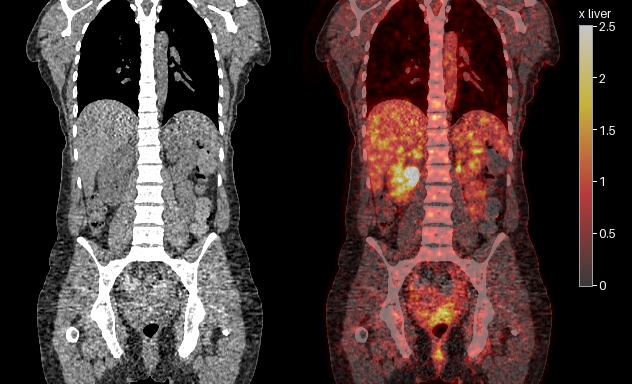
[18F]FDG PET/CT, coronal view; left: CT; right: fused PET/CT.
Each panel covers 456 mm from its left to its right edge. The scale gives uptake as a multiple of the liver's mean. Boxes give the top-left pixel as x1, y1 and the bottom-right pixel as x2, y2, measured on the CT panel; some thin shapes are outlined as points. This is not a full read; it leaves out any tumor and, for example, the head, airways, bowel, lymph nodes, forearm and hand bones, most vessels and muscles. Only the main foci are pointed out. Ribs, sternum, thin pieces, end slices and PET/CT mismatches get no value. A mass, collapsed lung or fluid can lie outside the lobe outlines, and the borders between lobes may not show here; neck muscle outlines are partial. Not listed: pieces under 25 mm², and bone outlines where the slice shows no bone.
The plane lies in the back part of the trunk.
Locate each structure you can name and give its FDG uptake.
| Structure | Location | Uptake |
|---|---|---|
| right adrenal gland | x1=130 y1=133 x2=133 y2=143 | - |
| left kidney | x1=165 y1=129 x2=194 y2=172 | mean uptake 1.2 times the liver's |
| right kidney | x1=98 y1=147 x2=133 y2=204 | mean uptake 1.6 times the liver's |
| liver | x1=78 y1=100 x2=133 y2=195 | mean uptake on this slice 1.1 times the whole liver's mean |
| left lower lobe | x1=162 y1=56 x2=218 y2=128 | mean uptake 0.3 times the liver's |
| right lower lobe | x1=76 y1=43 x2=139 y2=115 | mean uptake 0.3 times the liver's |
| left upper lobe | x1=156 y1=0 x2=216 y2=71 | mean uptake 0.2 times the liver's |
| right upper lobe | x1=79 y1=0 x2=139 y2=61 | mean uptake 0.2 times the liver's |
| spleen | x1=175 y1=111 x2=219 y2=154 | mean uptake 0.9 times the liver's |
| aorta | x1=155 y1=32 x2=168 y2=115 | mean uptake 0.9 times the liver's |
| pulmonary artery | x1=172 y1=48 x2=178 y2=59 | - |
| left gluteus maximus | x1=201 y1=289 x2=243 y2=383 | mean uptake 0.2 times the liver's |
| right gluteus maximus | x1=55 y1=337 x2=91 y2=383 and x1=57 y1=302 x2=64 y2=330 | mean uptake 0.2 times the liver's |
| left gluteus medius | x1=200 y1=239 x2=228 y2=320 | mean uptake 0.2 times the liver's |
| right gluteus medius | x1=60 y1=245 x2=92 y2=326 | mean uptake 0.2 times the liver's |
| right gluteus minimus | outline 95,277 97,291 94,302 84,317 88,302 92,298 92,283 | - |
| left psoas | x1=162 y1=169 x2=186 y2=248 | mean uptake 0.2 times the liver's |
| left iliopsoas | x1=184 y1=240 x2=202 y2=258 | - |
| right psoas | outline 133,170 136,174 134,179 134,192 136,194 134,195 134,217 130,234 120,250 111,254 108,260 102,261 90,245 90,240 107,251 110,250 109,240 107,239 109,227 123,197 127,180 | mean uptake 0.3 times the liver's |
| left ilium, acetabulum and ischium | outline 210,233 216,235 200,256 195,273 195,295 202,305 202,319 197,324 197,339 194,348 185,357 181,357 178,350 184,339 184,314 186,313 189,292 182,283 179,274 184,262 195,260 201,251 204,240 | mean uptake 0.5 times the liver's |
| right ilium, acetabulum and ischium | outline 80,236 89,243 101,264 106,265 109,261 110,264 114,279 108,290 108,301 113,315 114,336 120,347 118,358 113,357 102,336 100,327 90,316 93,305 99,295 100,276 95,259 78,242 78,237 | mean uptake 0.5 times the liver's |
| sacrum | x1=110 y1=246 x2=183 y2=276 | mean uptake 0.6 times the liver's |
| left femur | x1=223 y1=330 x2=227 y2=335 | - |
| right femur | x1=66 y1=327 x2=77 y2=342 | mean uptake 0.1 times the liver's |
| left scapula | outline 209,6 230,12 236,26 234,33 227,30 225,19 213,9 209,8 and x1=234 y1=0 x2=246 y2=6 | mean uptake 0.4 times the liver's |
| right scapula | outline 60,0 66,0 66,3 69,7 69,8 73,10 75,10 76,9 80,9 81,7 83,7 85,5 85,4 87,3 90,3 89,3 88,5 85,6 84,8 79,9 78,11 76,12 75,14 74,14 72,16 72,17 70,19 70,33 68,35 68,36 62,36 62,31 63,29 67,27 67,16 63,11 62,6 60,3 | mean uptake 0.3 times the liver's |
| vertebrae (parts of 16 levels) | x1=135 y1=0 x2=141 y2=2 and x1=135 y1=1 x2=156 y2=18 and x1=139 y1=21 x2=155 y2=31 and x1=140 y1=32 x2=153 y2=44 and x1=140 y1=45 x2=153 y2=56 and x1=140 y1=57 x2=153 y2=68 and x1=139 y1=69 x2=153 y2=81 and x1=139 y1=84 x2=155 y2=96 and x1=139 y1=98 x2=156 y2=110 and x1=137 y1=113 x2=157 y2=127 and x1=137 y1=129 x2=159 y2=144 and x1=137 y1=147 x2=160 y2=163 and x1=137 y1=166 x2=161 y2=181 and x1=135 y1=186 x2=162 y2=201 and x1=134 y1=207 x2=162 y2=223 and x1=132 y1=227 x2=163 y2=244 | mean uptake 0.8 times the liver's |
| right ribs | x1=97 y1=0 x2=108 y2=8 and x1=131 y1=4 x2=135 y2=9 and x1=82 y1=23 x2=87 y2=33 and x1=76 y1=41 x2=79 y2=50 and x1=74 y1=56 x2=78 y2=62 and x1=73 y1=72 x2=77 y2=78 and x1=73 y1=86 x2=77 y2=96 and x1=74 y1=104 x2=77 y2=115 and x1=73 y1=125 x2=75 y2=135 and x1=74 y1=149 x2=77 y2=157 and x1=78 y1=177 x2=80 y2=187 | - |
| left ribs | x1=187 y1=0 x2=195 y2=5 and x1=157 y1=6 x2=160 y2=11 and x1=204 y1=18 x2=210 y2=27 and x1=212 y1=32 x2=216 y2=42 and x1=215 y1=50 x2=217 y2=59 and x1=218 y1=69 x2=221 y2=77 and x1=218 y1=85 x2=222 y2=96 and x1=217 y1=103 x2=221 y2=115 and x1=218 y1=122 x2=222 y2=132 and x1=219 y1=148 x2=222 y2=159 and x1=218 y1=174 x2=220 y2=184 | - |
On PET there is increased uptake at x1=104 y1=167 x2=111 y2=173, x1=106 y1=177 x2=114 y2=182 and x1=109 y1=167 x2=129 y2=191, in or next to the right kidney (highest among them: peak above 2.5 times the liver's mean, the top of the scale).
There is also increased uptake at x1=167 y1=166 x2=170 y2=170 and x1=153 y1=309 x2=155 y2=314 (highest among them: peak above 2.5 times the liver's mean, the top of the scale).